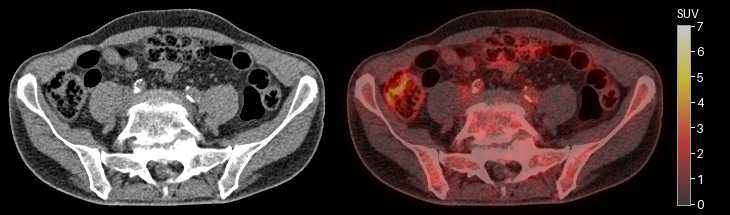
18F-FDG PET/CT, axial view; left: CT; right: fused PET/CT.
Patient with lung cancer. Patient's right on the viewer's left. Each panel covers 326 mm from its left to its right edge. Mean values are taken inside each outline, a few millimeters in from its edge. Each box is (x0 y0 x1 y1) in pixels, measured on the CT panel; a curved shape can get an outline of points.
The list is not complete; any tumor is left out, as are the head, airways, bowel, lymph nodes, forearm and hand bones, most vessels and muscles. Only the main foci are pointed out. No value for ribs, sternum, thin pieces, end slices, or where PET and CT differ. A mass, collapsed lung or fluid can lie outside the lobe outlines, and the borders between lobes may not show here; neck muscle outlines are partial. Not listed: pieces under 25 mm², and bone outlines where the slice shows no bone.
The slice passes through the pelvis.
Left iliac artery at (186 87 200 103). The right iliac artery is at (132 79 145 92). Left iliac vein: (178 95 196 115). Right iliac vein at (120 92 133 115). Left deep back muscles, (175 179 213 197), SUVmean 0.8. Right deep back muscles (115 181 157 198): SUVmean 0.9. Left gluteus medius outline 308,107 313,109 313,115 296,148 251,177 244,178 244,170 252,159: SUVmean 0.6. The right gluteus medius is at outline 23,109 33,113 49,134 76,156 85,170 85,180 35,146 21,115, SUVmean 0.5. Left psoas, (198 85 237 124), SUVmean 0.7. Left iliacus, outline 291,93 287,112 271,131 242,143 232,140 235,133 270,119, SUVmean 0.7. Right psoas (89 84 122 124): SUVmean 0.6. The right iliacus is at outline 44,105 48,105 70,127 88,130 93,135 94,143 83,143 63,134 50,120, SUVmean 0.7. Left ilium outline 304,75 316,82 313,100 250,156 237,176 236,188 221,197 218,181 235,145 260,141 277,128 288,114 298,82: SUVmean 1.7. Right ilium, outline 26,73 36,78 37,100 51,123 69,141 99,152 103,175 110,184 106,198 91,188 89,175 78,153 58,138 49,124 18,97 18,81, SUVmean 1.7. Sacrum, (101 138 231 183) and (162 187 166 194), SUVmean 1.5. The vertebra is at (117 102 197 141), SUVmean 1.9.